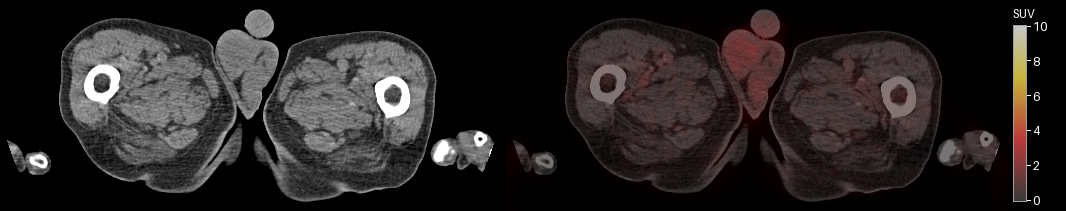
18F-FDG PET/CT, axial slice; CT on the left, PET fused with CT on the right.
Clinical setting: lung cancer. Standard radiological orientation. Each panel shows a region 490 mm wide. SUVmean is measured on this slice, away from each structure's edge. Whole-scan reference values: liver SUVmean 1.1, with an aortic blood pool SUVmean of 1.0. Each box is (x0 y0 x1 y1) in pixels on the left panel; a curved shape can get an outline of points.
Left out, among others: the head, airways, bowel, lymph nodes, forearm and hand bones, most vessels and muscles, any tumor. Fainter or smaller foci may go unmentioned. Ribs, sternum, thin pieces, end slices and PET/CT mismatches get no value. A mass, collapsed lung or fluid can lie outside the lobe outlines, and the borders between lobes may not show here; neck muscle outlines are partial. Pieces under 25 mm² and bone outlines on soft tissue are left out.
Upper thighs.
The left gluteus maximus is at (343 150 368 162). The right gluteus maximus is at (116 132 165 159), SUVmean 0.3. Left femur (375 76 409 117): SUVmean 0.6. The right femur is at (84 64 119 104), SUVmean 0.4.